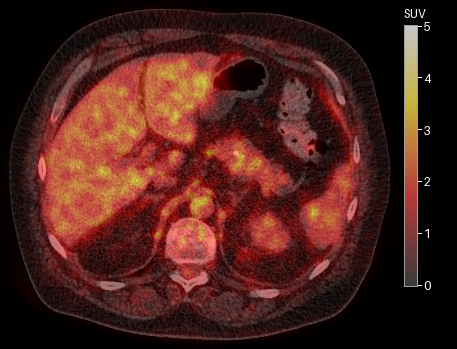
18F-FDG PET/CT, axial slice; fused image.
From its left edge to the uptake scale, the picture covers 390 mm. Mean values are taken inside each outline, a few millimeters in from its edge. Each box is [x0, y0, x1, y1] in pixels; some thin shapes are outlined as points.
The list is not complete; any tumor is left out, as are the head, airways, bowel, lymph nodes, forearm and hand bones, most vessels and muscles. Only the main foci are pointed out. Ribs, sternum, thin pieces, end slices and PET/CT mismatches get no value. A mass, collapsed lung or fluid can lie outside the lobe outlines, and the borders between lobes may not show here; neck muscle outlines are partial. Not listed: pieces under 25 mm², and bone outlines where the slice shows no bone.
Abdominal level.
| Structure | Location | Uptake |
|---|---|---|
| left adrenal gland | [227, 187, 247, 205] | - |
| right adrenal gland | [142, 192, 163, 202] | - |
| left kidney | [248, 212, 290, 251] | SUVmean 2.0 |
| liver | [47, 52, 218, 243] | SUVmean 2.3 |
| pancreas | [210, 137, 295, 191] | SUVmean 2.1 |
| spleen | [301, 164, 349, 248] | SUVmean 2.0 |
| stomach | [196, 57, 269, 120] | SUVmean 0.5 |
| aorta | [190, 194, 213, 217] | SUVmean 2.7 |
| inferior vena cava | [153, 174, 176, 186] | - |
| portal and splenic vein | [114, 143, 155, 168] and [262, 183, 283, 194] | - |
| left deep back muscles | [194, 286, 258, 320] | SUVmean 0.6 |
| right deep back muscles | [110, 283, 178, 316] | SUVmean 0.7 |
| vertebrae (parts of two levels) | [167, 218, 215, 254] and [171, 275, 207, 291] | SUVmean 2.3 |
| right ribs | [51, 105, 58, 120] and [39, 157, 44, 179] and [48, 234, 66, 256] and [97, 281, 123, 288] | - |
| left ribs | [354, 137, 358, 162] and [348, 197, 357, 217] and [310, 260, 329, 277] and [254, 289, 278, 296] | - |